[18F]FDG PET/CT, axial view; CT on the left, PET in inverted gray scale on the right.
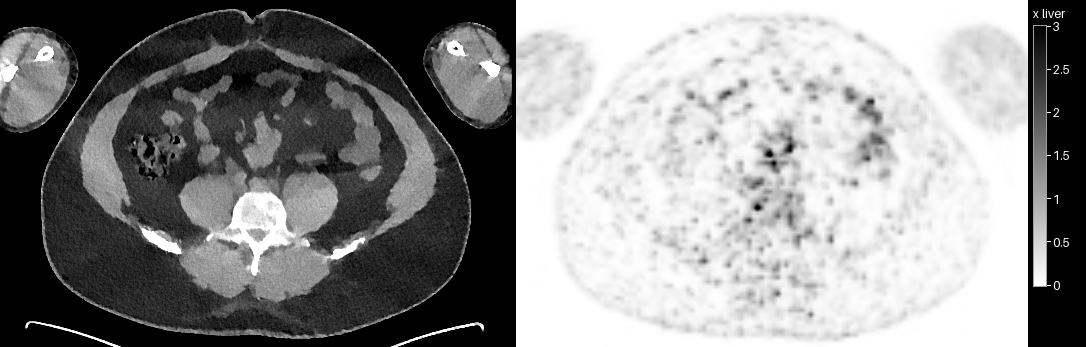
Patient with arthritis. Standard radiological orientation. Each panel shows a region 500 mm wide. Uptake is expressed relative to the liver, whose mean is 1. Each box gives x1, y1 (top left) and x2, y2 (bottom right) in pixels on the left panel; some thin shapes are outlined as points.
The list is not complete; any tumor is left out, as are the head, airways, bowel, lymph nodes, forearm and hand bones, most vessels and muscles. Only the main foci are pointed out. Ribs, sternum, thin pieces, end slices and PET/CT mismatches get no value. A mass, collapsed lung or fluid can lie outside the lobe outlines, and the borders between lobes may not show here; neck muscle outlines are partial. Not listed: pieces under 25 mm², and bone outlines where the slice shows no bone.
Level of the iliac crests.
Left iliac artery at x1=264 y1=178 x2=277 y2=193. Right iliac artery at x1=234 y1=170 x2=247 y2=182. Left common iliac vein: x1=249 y1=178 x2=265 y2=191. The right common iliac vein is at x1=234 y1=183 x2=247 y2=192. The left deep back muscles are at x1=261 y1=250 x2=327 y2=297, mean uptake 0.4 times the liver's. The right deep back muscles are at x1=186 y1=244 x2=250 y2=294, mean uptake 0.4 times the liver's. Left psoas x1=283 y1=175 x2=333 y2=231: mean uptake 0.2 times the liver's. Right psoas x1=183 y1=177 x2=233 y2=226: mean uptake 0.3 times the liver's. Left ilium: outline 362,235 366,237 363,245 340,259 328,259 335,249 349,245. Right ilium at outline 140,226 175,243 180,249 180,254 178,256 161,250 147,241 141,234. The vertebra is at outline 247,192 275,195 283,206 287,230 307,240 307,245 270,242 258,257 255,276 252,274 253,252 246,242 207,239 210,232 230,224 236,203, mean uptake 0.9 times the liver's.